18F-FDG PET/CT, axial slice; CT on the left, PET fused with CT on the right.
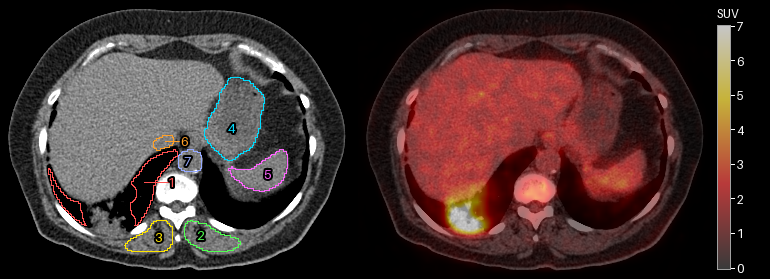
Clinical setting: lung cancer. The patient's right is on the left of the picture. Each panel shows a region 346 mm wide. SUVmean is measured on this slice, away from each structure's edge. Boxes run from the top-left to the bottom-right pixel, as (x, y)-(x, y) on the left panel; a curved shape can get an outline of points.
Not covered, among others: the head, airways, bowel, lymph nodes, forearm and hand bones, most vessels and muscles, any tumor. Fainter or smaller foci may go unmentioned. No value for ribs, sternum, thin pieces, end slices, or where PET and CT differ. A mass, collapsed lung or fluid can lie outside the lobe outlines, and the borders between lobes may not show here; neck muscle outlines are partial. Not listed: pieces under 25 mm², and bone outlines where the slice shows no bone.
Level of the lung bases and upper abdomen.
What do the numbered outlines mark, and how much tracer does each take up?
1: lower lobe of the right lung, mean SUV 1.2, below the liver
2: left paraspinal muscles, mean SUV 0.6
3: right paraspinal muscles, mean SUV 0.7
4: stomach with its contents, mean SUV 1.3, below the liver
5: spleen, mean SUV 2.6, above the liver
6: IVC
7: aorta, mean SUV 1.7, below the liver
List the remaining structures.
Liver: (48, 52)-(223, 202); mean SUV 2.2
Lower lobe of the left lung: outline (307, 151) (306, 171) (297, 193) (286, 207) (263, 224) (250, 228) (225, 224) (205, 204) (199, 188) (204, 176) (204, 160) (220, 172) (224, 194) (231, 201) (252, 205) (287, 191) (304, 173) and (285, 81)-(290, 88); mean SUV 0.6, well below the liver
Upper lobe of the left lung: (275, 72)-(281, 77)
Vertebrae (parts of two levels): (158, 175)-(197, 202) and (161, 206)-(169, 210) and (161, 209)-(193, 228)
Right ribs: (48, 89)-(60, 103) and (39, 128)-(46, 150) and (56, 201)-(89, 233) and (130, 223)-(146, 233)
Left ribs: (268, 60)-(283, 71) and (301, 94)-(307, 107) and (310, 135)-(315, 153) and (276, 192)-(301, 219) and (210, 220)-(235, 230)
A focus of increased uptake lies in the chest, right of the midline, next to the liver and the lower lobe of the right lung, at (87, 189)-(131, 233); peak above the display maximum of SUV 7.